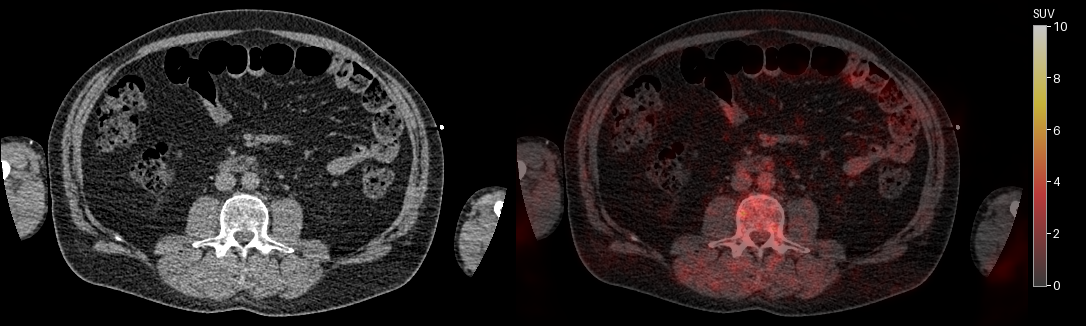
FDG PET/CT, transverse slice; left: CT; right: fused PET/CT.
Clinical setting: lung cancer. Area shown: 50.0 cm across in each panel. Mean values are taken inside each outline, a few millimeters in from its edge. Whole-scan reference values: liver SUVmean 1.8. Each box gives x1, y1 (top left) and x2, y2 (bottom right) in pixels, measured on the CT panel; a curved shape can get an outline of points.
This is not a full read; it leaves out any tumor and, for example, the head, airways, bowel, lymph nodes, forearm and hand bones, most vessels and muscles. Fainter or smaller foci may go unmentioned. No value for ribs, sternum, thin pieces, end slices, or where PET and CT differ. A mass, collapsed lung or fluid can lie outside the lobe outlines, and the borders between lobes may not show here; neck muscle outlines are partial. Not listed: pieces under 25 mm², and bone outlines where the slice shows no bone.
The slice passes through the abdomen.
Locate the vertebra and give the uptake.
Outline 241,195 260,199 267,208 265,234 293,251 271,248 263,252 256,246 248,246 243,251 255,237 251,229 245,228 237,229 231,235 240,246 231,244 222,255 217,255 213,244 192,244 216,238 221,232 224,202; mean SUV 2.6.
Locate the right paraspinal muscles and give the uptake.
At x1=163 y1=250 x2=239 y2=297; mean SUV 1.3.
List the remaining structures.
IVC: x1=215 y1=172 x2=236 y2=189; mean SUV 1.3, below the liver
Left paraspinal muscles: x1=251 y1=253 x2=316 y2=297; mean SUV 1.0
Aorta: x1=241 y1=172 x2=259 y2=189; mean SUV 2.2, above the liver
Right psoas muscle: x1=188 y1=198 x2=217 y2=235; mean SUV 0.7
Left psoas muscle: x1=271 y1=199 x2=300 y2=240; mean SUV 0.7